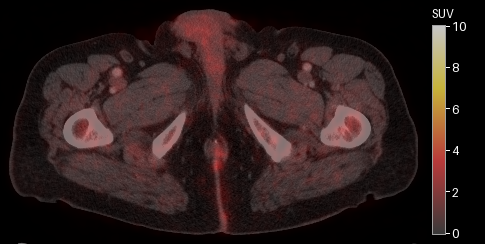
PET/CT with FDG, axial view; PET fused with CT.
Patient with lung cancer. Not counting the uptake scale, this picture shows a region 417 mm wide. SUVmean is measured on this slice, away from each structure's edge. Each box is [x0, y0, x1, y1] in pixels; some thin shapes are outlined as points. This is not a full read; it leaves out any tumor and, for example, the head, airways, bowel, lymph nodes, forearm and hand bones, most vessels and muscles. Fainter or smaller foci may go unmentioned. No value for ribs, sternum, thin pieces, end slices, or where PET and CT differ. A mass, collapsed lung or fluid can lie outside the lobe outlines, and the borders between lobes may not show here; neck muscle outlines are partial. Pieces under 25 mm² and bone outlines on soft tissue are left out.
The slice passes through the pelvis.
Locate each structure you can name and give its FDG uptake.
| Structure | Location | Uptake |
|---|---|---|
| left gluteus maximus | [254, 156, 365, 210] | SUVmean 0.6 |
| right gluteus maximus | [60, 156, 184, 210] | SUVmean 0.6 |
| left inferior pubic (ischiopubic) ramus and ischium | outline 245,104 290,144 290,152 285,158 273,160 257,140 243,110 | SUVmean 1.3 |
| right inferior pubic (ischiopubic) ramus and ischium | [153, 111, 185, 158] | SUVmean 1.3 |
| left femur | [321, 105, 370, 148] | SUVmean 1.4 |
| right femur | [63, 108, 112, 148] | SUVmean 1.2 |